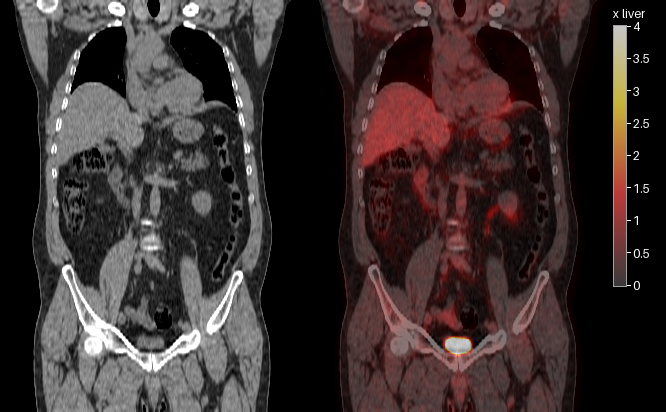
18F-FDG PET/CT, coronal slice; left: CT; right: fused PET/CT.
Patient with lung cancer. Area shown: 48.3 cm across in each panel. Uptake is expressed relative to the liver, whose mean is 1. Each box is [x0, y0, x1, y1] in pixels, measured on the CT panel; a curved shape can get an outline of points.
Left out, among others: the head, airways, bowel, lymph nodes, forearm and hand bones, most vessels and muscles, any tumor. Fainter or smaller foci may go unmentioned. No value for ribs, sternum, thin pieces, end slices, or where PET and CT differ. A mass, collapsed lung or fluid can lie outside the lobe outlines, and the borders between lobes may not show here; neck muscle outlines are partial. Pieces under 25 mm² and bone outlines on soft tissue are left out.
The plane lies in the middle of the trunk.
Bladder, [137, 337, 163, 349], peak above the display maximum of 4 x liver. Left kidney at [192, 190, 212, 214]. Right kidney at [97, 200, 102, 202]. The liver is at [56, 81, 143, 164] and [162, 119, 173, 124], here 1.0 times the whole liver's mean. Lower lobe of the left lung at [228, 103, 236, 111]. Middle lobe of the right lung [72, 66, 124, 96]: about 0.3 x liver. Upper lobe of the left lung [171, 25, 235, 102]: about 0.2 x liver. Upper lobe of the right lung [80, 28, 126, 68]: about 0.2 x liver. The pancreas is at [178, 150, 207, 171], about 0.3 x liver. Stomach with its contents, [172, 119, 203, 143], about 0.6 x liver. The left lobe of the thyroid is at [156, 0, 170, 21], about 0.5 x liver. The right lobe of the thyroid is at [134, 0, 149, 21], about 0.5 x liver. The heart muscle is at outline 176,75 191,75 192,78 196,78 199,81 201,87 199,102 187,114 172,114 166,108 168,106 169,109 183,109 184,106 189,105 194,96 192,84 188,80 173,80, about 0.7 x liver. Left atrium: [155, 81, 171, 105]. Right atrium [126, 78, 154, 111]: about 0.6 x liver. Left ventricle, [166, 81, 193, 108], about 0.6 x liver. Aorta [134, 34, 163, 74] and [150, 184, 160, 214]: about 0.6 x liver. Left iliac artery at [156, 259, 164, 271]. The left external iliac artery is at [178, 321, 182, 324]. Right iliac artery at [135, 265, 140, 274]. The right external iliac artery is at [119, 312, 123, 317]. Left iliac vein at [144, 253, 156, 267]. Left external iliac or femoral vein: [180, 321, 189, 333]. Right common iliac vein: [135, 250, 143, 267]. Right external iliac vein at [118, 315, 124, 324]. IVC at [132, 181, 139, 214] and [137, 112, 149, 121]. Portal or splenic vein at outline 113,134 119,134 119,136 122,137 122,139 124,140 124,143 127,144 128,147 130,147 131,152 125,152 124,147 121,146 120,143 118,143 117,139 114,139 and [174, 153, 182, 158] and [168, 162, 171, 168]. Pulmonary artery [152, 56, 166, 68]: about 0.6 x liver. The left gluteus medius is at [236, 287, 256, 339], about 0.3 x liver. Right gluteus medius, [42, 284, 63, 349], about 0.3 x liver. The left gluteus minimus is at [226, 293, 240, 345], about 0.2 x liver. Right gluteus minimus [64, 284, 75, 333]: about 0.4 x liver. The left iliopsoas muscle is at [181, 262, 229, 330] and [204, 350, 226, 380], about 0.2 x liver. Right iliopsoas muscle, [77, 237, 131, 324] and [80, 362, 95, 386], about 0.3 x liver. Left pelvic bone, outline 192,331 199,331 199,342 195,349 172,355 158,370 154,370 152,356 158,356 159,353 170,350 176,340 179,340 180,337 186,337, about 0.3 x liver. Left iliac bone outline 234,272 241,272 240,283 237,284 232,293 232,299 223,324 220,325 218,330 212,330 209,333 207,330 208,321 227,296: about 0.4 x liver. Right pelvic bone, outline 64,265 70,265 72,268 77,289 99,320 119,331 123,339 127,340 134,350 138,350 139,353 147,353 150,356 150,370 146,370 142,364 139,364 126,352 114,352 113,349 106,349 101,339 97,339 93,333 88,333 87,330 84,330 69,284 65,280 62,271, about 0.5 x liver. The left clavicle is at [184, 3, 197, 15]. The right clavicle is at [109, 3, 124, 15]. The right femur is at [84, 337, 102, 355]. Right humerus: [37, 0, 57, 11]. The right ribs are at [108, 22, 120, 27] and [88, 34, 93, 40] and [74, 50, 79, 58] and [70, 66, 74, 74] and [66, 84, 70, 93] and [62, 97, 66, 108] and [56, 119, 60, 130] and [51, 144, 55, 152] and [53, 169, 55, 177]. Left ribs at [184, 22, 194, 27] and [208, 31, 213, 40] and [223, 47, 228, 55] and [228, 62, 232, 71] and [232, 81, 237, 90] and [236, 97, 241, 105] and [239, 115, 243, 127] and [244, 144, 248, 152] and [247, 165, 251, 174].